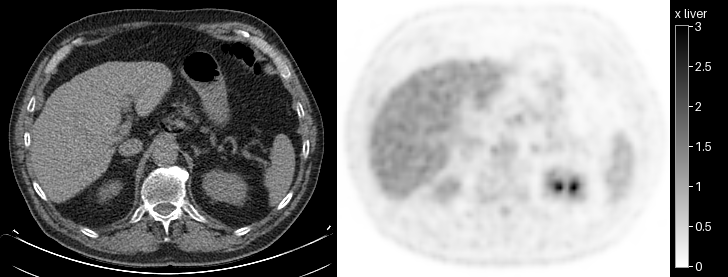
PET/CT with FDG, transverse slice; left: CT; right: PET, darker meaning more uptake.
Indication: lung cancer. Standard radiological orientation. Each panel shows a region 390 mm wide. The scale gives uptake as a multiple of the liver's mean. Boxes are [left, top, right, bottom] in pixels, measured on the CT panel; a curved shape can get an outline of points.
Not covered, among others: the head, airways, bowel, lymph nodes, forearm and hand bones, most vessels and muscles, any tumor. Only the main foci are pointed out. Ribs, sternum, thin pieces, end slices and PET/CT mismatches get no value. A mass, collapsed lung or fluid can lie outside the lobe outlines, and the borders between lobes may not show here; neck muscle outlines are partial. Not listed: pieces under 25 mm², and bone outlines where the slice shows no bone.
The slice passes through the abdomen.
Structures:
- Left adrenal gland: [191, 145, 206, 157]
- Right adrenal gland: [121, 159, 129, 162]
- Left kidney: [202, 171, 246, 204]; mean uptake 1.4 times the liver's
- Right kidney: [100, 181, 120, 198]
- Liver: [31, 62, 172, 202]; here 1.1 times the whole liver's mean
- Pancreas: [175, 103, 192, 117]
- Spleen: [264, 133, 295, 205]; mean uptake 0.7 times the liver's
- Stomach: [180, 51, 231, 126]; mean uptake 0.3 times the liver's
- Aorta: [152, 141, 177, 166]; mean uptake 0.7 times the liver's
- Inferior vena cava: [119, 138, 141, 155]; mean uptake 0.7 times the liver's
- Portal and splenic vein: [116, 115, 131, 139] and [123, 99, 131, 111] and [242, 150, 255, 158]
- Left deep back muscles: [172, 222, 230, 250]; mean uptake 0.2 times the liver's
- Right deep back muscles: [102, 224, 161, 250]; mean uptake 0.3 times the liver's
- Vertebra: [141, 168, 186, 232]; mean uptake 0.5 times the liver's
- Right ribs: [27, 97, 34, 111] and [24, 133, 29, 145] and [33, 182, 45, 199] and [131, 207, 144, 222] and [81, 228, 96, 236]
- Left ribs: [297, 104, 303, 116] and [304, 141, 308, 155] and [278, 193, 292, 208] and [184, 203, 204, 221] and [235, 227, 250, 235]
Increased uptake in or close to the left kidney lies at [218, 183, 225, 189] and [233, 182, 240, 191]; brightest of these: peak over 3 x liver, where the scale ends.